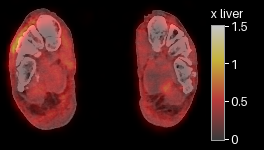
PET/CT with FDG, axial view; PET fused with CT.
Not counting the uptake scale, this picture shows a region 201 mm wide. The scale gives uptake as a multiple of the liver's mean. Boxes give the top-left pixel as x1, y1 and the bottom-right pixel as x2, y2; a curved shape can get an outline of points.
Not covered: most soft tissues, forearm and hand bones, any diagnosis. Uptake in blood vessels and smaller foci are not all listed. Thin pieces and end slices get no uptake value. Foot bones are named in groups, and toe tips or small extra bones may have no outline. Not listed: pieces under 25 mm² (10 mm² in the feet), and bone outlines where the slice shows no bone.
The slice passes through the ankles or feet.
Structures:
Left metatarsal bones: x1=148 y1=14 x2=193 y2=93; mean uptake 0.2 times the liver's
Right tarsal and metatarsal bones: x1=15 y1=14 x2=60 y2=91; mean uptake 0.3 times the liver's
Left tarsal bones: x1=173 y1=63 x2=184 y2=84 and x1=154 y1=49 x2=160 y2=51